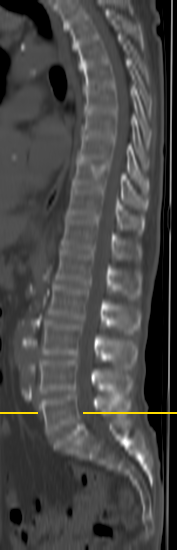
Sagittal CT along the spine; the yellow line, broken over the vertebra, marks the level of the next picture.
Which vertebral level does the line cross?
Level: L5.
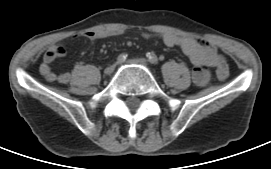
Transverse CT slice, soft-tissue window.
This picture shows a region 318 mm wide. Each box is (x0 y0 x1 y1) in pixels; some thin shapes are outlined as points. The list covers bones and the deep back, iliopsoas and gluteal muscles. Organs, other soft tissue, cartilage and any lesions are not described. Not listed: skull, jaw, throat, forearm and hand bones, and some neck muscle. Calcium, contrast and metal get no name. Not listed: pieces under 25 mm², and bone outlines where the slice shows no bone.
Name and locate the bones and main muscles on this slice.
Labeled structures:
L5 vertebra: (92 65 166 101) and outline 116,101 121,102 131,115 145,103 155,114 138,120 134,126 135,134 131,136 130,123 125,118 109,115
Left ilium: outline 245,72 251,74 246,89 234,91 202,106 183,130 174,134 171,125 186,101 218,91
Right ilium: outline 17,70 23,71 50,91 79,102 91,123 88,132 84,133 60,104 22,86 18,82
Sacrum: (171 101 177 106)
Left deep back muscles: (139 119 169 150)
Right deep back muscles: (93 116 126 150)
Left gluteus medius: outline 234,93 236,96 228,105 192,122 203,108
Right gluteus medius: outline 34,94 45,96 57,103 67,113 69,120 64,119 42,103
Left psoas: (161 62 188 89)
Left iliacus: (190 88 215 98)
Right psoas: (70 66 99 92)
Right iliacus: (55 90 67 96)